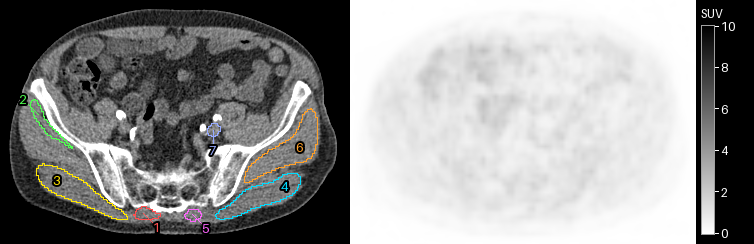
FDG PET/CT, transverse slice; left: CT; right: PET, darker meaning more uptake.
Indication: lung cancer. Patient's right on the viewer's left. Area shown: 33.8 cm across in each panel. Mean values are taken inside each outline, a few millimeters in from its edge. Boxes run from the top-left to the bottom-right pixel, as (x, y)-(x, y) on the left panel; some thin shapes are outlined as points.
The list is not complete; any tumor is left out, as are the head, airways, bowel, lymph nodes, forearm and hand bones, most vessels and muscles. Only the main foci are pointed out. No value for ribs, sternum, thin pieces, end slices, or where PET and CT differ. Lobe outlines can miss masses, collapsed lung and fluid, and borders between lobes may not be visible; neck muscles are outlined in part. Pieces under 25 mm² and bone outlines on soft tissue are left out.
The slice passes through the pelvis.
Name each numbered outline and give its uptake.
1: right deep back muscles
2: right gluteus minimus, SUVmean 0.9
3: right gluteus maximus, SUVmean 0.7
4: left gluteus maximus, SUVmean 0.7
5: left deep back muscles
6: left gluteus medius, SUVmean 0.8
7: left iliac vein
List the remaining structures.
Left iliac artery: (213, 114)-(220, 121)
Right iliac artery: (116, 111)-(124, 118)
Right iliac vein: (118, 120)-(129, 133)
Right gluteus medius: outline (24, 112) (29, 112) (47, 136) (83, 160) (92, 174) (90, 178) (60, 162) (31, 156) (24, 147) (19, 128) (19, 119); SUVmean 0.8
Left gluteus minimus: (268, 120)-(298, 147)
Left iliopsoas: (219, 88)-(291, 142); SUVmean 0.9
Right iliopsoas: (54, 94)-(114, 141); SUVmean 1.0
Left ilium: outline (297, 82) (304, 82) (310, 93) (297, 110) (290, 129) (248, 159) (233, 195) (214, 206) (215, 182) (228, 155) (228, 147) (248, 147) (273, 133) (285, 118); SUVmean 1.2
Right ilium: outline (36, 79) (41, 79) (59, 117) (74, 133) (86, 141) (109, 147) (124, 196) (121, 206) (111, 203) (103, 195) (85, 154) (51, 126) (43, 105) (31, 90); SUVmean 1.2
Sacrum: (110, 147)-(227, 212); SUVmean 1.0